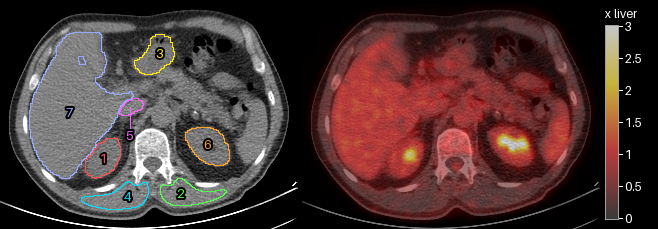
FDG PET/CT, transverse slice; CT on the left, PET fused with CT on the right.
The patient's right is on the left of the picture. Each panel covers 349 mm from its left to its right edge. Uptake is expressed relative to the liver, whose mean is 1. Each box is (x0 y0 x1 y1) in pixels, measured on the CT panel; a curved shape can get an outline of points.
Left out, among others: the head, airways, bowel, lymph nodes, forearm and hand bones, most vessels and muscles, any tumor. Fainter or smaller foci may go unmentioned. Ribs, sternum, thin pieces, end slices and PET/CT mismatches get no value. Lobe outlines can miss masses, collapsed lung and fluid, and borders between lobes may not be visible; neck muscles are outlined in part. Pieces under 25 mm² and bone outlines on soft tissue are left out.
Abdominal level.
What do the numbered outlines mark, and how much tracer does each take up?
1: right kidney, mean uptake 1.6 times the liver's
2: left deep back muscles, mean uptake 0.3 times the liver's
3: stomach, mean uptake 0.7 times the liver's
4: right deep back muscles, mean uptake 0.3 times the liver's
5: inferior vena cava, mean uptake 0.9 times the liver's
6: left kidney, mean uptake 1.4 times the liver's
7: liver, mean uptake on this slice 1.0 times the whole liver's mean
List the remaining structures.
Left adrenal gland: (179 105 187 113)
Right adrenal gland: (120 116 127 120)
Gallbladder: (79 57 84 63)
Pancreas: outline 165,66 181,70 185,77 200,83 206,92 218,96 220,104 229,114 230,126 225,126 216,118 205,117 205,111 200,105 191,106 176,96 172,82 157,81 157,73; mean uptake 0.7 times the liver's
Spleen: (237 101 266 163); mean uptake 1.0 times the liver's
Aorta: (150 103 173 126); mean uptake 0.8 times the liver's
Portal and splenic vein: (114 86 132 93)
Vertebra: (133 129 176 184); mean uptake 0.9 times the liver's
Right ribs: (29 76 37 89) and (23 117 26 132) and (42 170 53 181) and (96 184 114 191)
Left ribs: (258 64 264 72) and (269 92 274 104) and (256 151 264 163) and (196 183 217 186)
Increased uptake in or close to the left kidney lies at (197 136 224 151); peak above 3 times the liver's mean, the top of the scale. On PET there is increased uptake at (103 150 111 159), in or next to the right kidney (peak uptake 2.7 times the liver's mean).